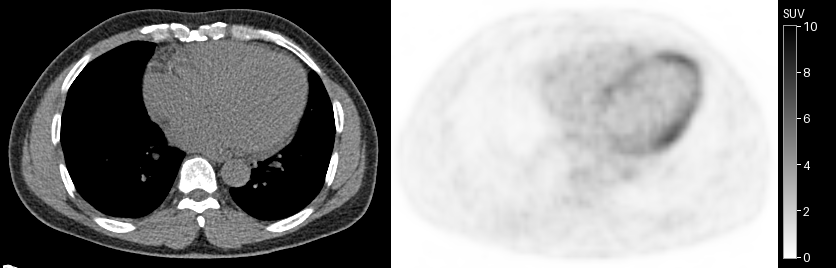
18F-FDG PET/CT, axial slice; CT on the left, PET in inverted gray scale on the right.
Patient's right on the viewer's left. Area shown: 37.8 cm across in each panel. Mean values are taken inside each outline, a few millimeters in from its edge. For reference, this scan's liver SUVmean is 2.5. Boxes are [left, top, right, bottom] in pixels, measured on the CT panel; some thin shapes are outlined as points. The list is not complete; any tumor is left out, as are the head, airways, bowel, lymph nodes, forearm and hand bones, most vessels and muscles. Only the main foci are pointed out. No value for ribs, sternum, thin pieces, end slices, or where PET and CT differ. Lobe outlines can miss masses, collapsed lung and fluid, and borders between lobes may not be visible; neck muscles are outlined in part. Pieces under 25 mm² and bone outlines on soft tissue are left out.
The slice passes through the chest.
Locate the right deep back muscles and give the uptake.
At [144, 211, 195, 243]; SUVmean about 1.0.
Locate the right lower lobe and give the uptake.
At [62, 114, 183, 218]; SUVmean about 0.7, well below the liver.
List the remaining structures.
Left ventricle: [211, 67, 297, 141]; SUVmean about 2.5, similar to the liver
Left upper lobe: [296, 73, 335, 139]; SUVmean about 0.6, well below the liver
Aorta: [221, 159, 250, 187]; SUVmean about 2.2, similar to the liver
Left deep back muscles: [207, 211, 252, 243]; SUVmean about 0.8
Myocardium: outline 276,56 294,60 306,74 306,103 294,129 280,146 270,152 253,152 248,149 248,140 272,136 295,106 298,96 295,74 287,67 271,66 259,70 240,86 212,101 210,94 239,68 254,60; SUVmean about 4.3, above the liver
Sternum: [183, 27, 206, 41]
Vertebrae (parts of two levels): [179, 157, 215, 193] and [178, 197, 218, 212] and [198, 216, 203, 226]; SUVmean about 2.0
Right middle lobe: [61, 42, 155, 143]; SUVmean about 0.5, well below the liver
Right ventricle: [181, 42, 275, 95]; SUVmean about 2.2, similar to the liver
Right atrium: [144, 64, 206, 121]; SUVmean about 2.0, below the liver
Left ribs: outline 277,35 286,40 288,44 294,45 303,51 320,72 313,69 297,53 286,46 276,43 274,38 and [333, 102, 341, 132] and [325, 154, 337, 186] and outline 305,210 310,210 310,212 300,223 283,230 267,229 268,225 277,224
Right ribs: [62, 56, 87, 90] and [53, 114, 60, 144] and [61, 165, 73, 196] and [96, 219, 135, 232]
Left lower lobe: [230, 136, 334, 220]; SUVmean about 0.7, well below the liver
Left atrium: [171, 111, 246, 150]; SUVmean about 2.4, similar to the liver